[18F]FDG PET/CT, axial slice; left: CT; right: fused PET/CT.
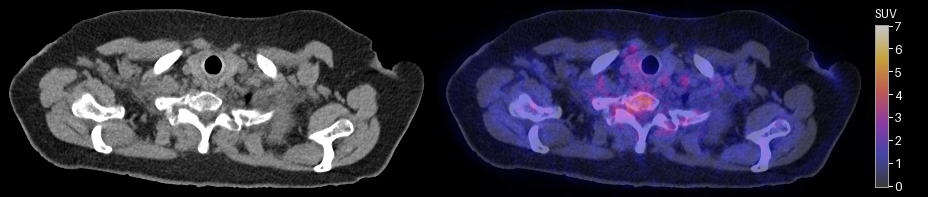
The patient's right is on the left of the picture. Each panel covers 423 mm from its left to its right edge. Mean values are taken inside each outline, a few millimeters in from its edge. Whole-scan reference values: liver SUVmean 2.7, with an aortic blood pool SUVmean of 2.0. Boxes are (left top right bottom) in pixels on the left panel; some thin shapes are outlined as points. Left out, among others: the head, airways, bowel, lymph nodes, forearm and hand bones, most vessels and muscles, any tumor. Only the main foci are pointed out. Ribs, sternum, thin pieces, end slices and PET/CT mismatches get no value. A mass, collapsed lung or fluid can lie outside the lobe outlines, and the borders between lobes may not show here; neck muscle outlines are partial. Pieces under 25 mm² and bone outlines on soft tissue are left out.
Lower neck and top of the chest.
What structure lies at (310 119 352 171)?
Left scapula, SUVmean 1.4.
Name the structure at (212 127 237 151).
Left deep back muscles, SUVmean 1.3.
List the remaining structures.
Left thyroid lobe: (222 58 236 79)
Vertebrae (parts of two levels): (189 92 222 110) and outline 181,109 194,115 204,127 212,124 206,151 198,150 203,134 194,123 181,120 and (217 114 229 126) and (170 115 180 123) and (227 118 240 130); SUVmean 3.3
Left rib: (230 110 271 125)
Right scapula: outline 84,93 101,106 123,109 122,116 109,118 101,126 100,137 110,148 108,152 99,151 92,145 95,122 77,116 72,110 75,99; SUVmean 1.6
Right rib: (157 98 182 118)
Right clavicle: (153 50 181 76)
Right deep back muscles: (175 124 199 146); SUVmean 1.3
Left clavicle: (256 55 277 79)
Right thyroid lobe: (187 56 201 76)